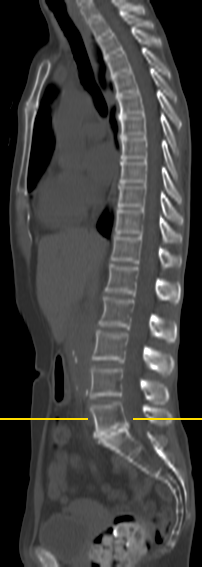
The yellow line on this side view shows where the following axial slice lies.
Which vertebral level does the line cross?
The slice is at L5.
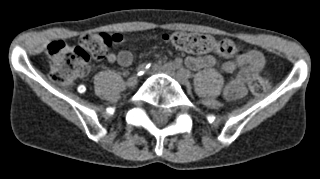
Transverse CT slice, soft-tissue window.
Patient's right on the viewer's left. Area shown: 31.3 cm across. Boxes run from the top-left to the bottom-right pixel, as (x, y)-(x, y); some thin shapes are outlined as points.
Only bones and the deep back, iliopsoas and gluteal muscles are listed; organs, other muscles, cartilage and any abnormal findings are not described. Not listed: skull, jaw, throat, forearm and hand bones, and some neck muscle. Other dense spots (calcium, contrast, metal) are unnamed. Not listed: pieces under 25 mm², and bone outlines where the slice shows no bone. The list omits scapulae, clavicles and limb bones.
The L5 vertebra is at (132, 75)-(191, 108) and outline (139, 114) (144, 115) (159, 130) (176, 126) (181, 120) (188, 131) (163, 137) (161, 154) (157, 154) (154, 135) (144, 126) (129, 123) (131, 118). Left pelvic bone at outline (300, 58) (307, 63) (305, 79) (255, 113) (230, 143) (220, 142) (218, 137) (229, 118) (244, 114) (273, 94) (288, 79). Right pelvic bone at outline (17, 44) (24, 49) (30, 66) (46, 83) (80, 106) (93, 110) (99, 125) (105, 130) (104, 136) (96, 142) (89, 139) (72, 106) (14, 68) (11, 54). Sacrum at (106, 107)-(115, 114) and (206, 115)-(214, 122). The left paraspinal muscles are at (168, 133)-(215, 160). Right paraspinal muscles at (105, 122)-(153, 158). Left gluteus medius: outline (290, 90) (292, 95) (283, 109) (262, 121) (260, 125) (247, 128) (248, 122) (256, 113). The right gluteus medius is at outline (27, 79) (66, 102) (80, 119) (80, 128) (36, 95). The left psoas muscle is at (193, 70)-(221, 101). Left iliacus muscle at (231, 99)-(254, 114). Right psoas muscle: (93, 70)-(124, 98). Right iliacus muscle: (62, 90)-(89, 104).